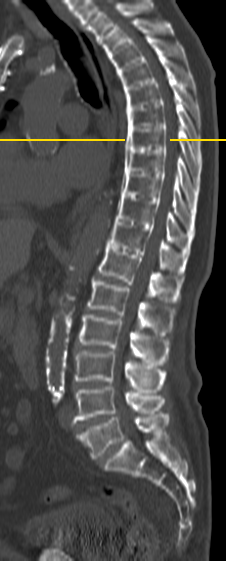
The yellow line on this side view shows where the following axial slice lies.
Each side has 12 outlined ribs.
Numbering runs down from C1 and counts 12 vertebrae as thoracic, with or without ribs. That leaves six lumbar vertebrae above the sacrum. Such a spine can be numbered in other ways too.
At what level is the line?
The slice is at T8.
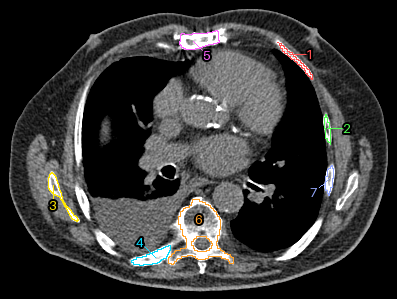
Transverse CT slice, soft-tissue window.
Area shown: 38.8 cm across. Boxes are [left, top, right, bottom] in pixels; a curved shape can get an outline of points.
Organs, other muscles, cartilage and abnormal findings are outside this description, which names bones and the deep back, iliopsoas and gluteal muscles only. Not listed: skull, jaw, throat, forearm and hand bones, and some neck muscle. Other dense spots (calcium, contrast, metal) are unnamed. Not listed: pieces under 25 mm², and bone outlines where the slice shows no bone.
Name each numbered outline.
1: left 5th rib
2: left 6th rib
3: right scapula
4: right 8th rib
5: sternum
6: T8 vertebra
7: left 7th rib
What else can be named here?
Part of T7: [198, 262, 205, 272]
Left 8th rib: outline 319,220 320,225 315,235 300,252 290,258 276,259 295,245
Right 5th rib: outline 85,91 82,100 81,130 79,131 81,158 77,165 74,134 76,133 77,112
Right 6th rib: [76, 188, 89, 218]
Right 7th rib: [97, 233, 116, 255]
Left scapula: [336, 174, 357, 208]
Left deep back muscles: [208, 260, 249, 275]
Right deep back muscles: [157, 259, 195, 275]